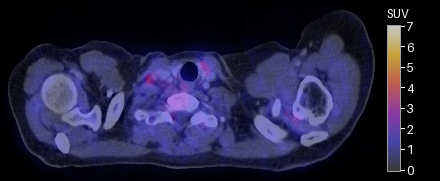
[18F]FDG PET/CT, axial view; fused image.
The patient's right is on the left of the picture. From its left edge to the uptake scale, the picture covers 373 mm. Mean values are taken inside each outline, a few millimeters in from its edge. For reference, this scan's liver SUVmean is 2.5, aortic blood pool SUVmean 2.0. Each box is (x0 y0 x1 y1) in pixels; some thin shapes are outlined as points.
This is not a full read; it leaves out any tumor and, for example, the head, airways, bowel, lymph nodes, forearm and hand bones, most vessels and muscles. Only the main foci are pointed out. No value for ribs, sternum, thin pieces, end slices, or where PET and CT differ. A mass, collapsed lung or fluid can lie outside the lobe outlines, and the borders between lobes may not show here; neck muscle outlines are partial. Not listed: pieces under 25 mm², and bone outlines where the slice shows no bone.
Level of the thoracic inlet.
[{"structure": "left lobe of the thyroid", "location": "(199 67 207 80)"}, {"structure": "right lobe of the thyroid", "location": "(171 65 180 76)"}, {"structure": "left paraspinal muscles", "location": "(186 127 212 149)", "uptake": "mean SUV 1.1"}, {"structure": "right paraspinal muscles", "location": "(150 125 175 147)", "uptake": "mean SUV 1.1"}, {"structure": "left clavicle", "location": "(254 115 286 141)", "uptake": "mean SUV 1.0"}, {"structure": "right clavicle", "location": "(104 93 123 128)"}, {"structure": "left humerus", "location": "(293 75 332 127)", "uptake": "mean SUV 0.8"}, {"structure": "right humerus", "location": "(42 74 76 114)", "uptake": "mean SUV 0.5"}, {"structure": "left scapula", "location": "(301 129 326 145) and (272 101 278 116)"}, {"structure": "right scapula", "location": "(57 106 100 129) and (55 132 69 152)", "uptake": "mean SUV 1.0"}, {"structure": "vertebrae (parts of two levels)", "location": "(168 93 198 110) and (145 111 170 124) and (191 113 216 126) and (193 119 202 123)", "uptake": "mean SUV 2.0"}, {"structure": "right rib", "location": "(135 110 147 120)"}]